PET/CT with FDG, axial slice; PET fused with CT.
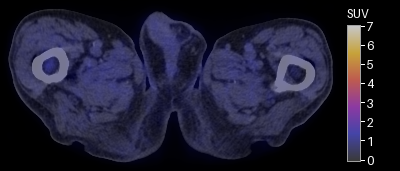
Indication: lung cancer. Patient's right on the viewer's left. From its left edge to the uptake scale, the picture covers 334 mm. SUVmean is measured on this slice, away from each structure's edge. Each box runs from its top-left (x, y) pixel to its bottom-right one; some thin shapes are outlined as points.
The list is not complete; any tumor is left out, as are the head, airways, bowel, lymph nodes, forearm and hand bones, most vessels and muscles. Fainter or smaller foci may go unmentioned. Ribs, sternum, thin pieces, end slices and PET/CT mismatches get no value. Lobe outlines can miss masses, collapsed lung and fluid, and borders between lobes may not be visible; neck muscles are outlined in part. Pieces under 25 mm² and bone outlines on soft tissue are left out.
Upper thighs.
Anatomy and uptake:
- Left gluteus maximus: (249, 101) to (298, 134); SUVmean 0.5
- Right gluteus maximus: outline (56, 96) (66, 98) (88, 122) (103, 128) (115, 141) (73, 134) (59, 126) (48, 109) (48, 101); SUVmean 0.5
- Left femur: (272, 54) to (314, 92); SUVmean 0.5
- Right femur: (32, 47) to (68, 83); SUVmean 0.6